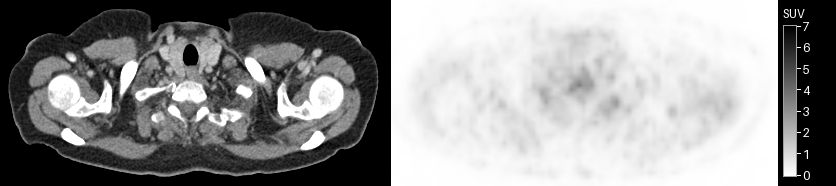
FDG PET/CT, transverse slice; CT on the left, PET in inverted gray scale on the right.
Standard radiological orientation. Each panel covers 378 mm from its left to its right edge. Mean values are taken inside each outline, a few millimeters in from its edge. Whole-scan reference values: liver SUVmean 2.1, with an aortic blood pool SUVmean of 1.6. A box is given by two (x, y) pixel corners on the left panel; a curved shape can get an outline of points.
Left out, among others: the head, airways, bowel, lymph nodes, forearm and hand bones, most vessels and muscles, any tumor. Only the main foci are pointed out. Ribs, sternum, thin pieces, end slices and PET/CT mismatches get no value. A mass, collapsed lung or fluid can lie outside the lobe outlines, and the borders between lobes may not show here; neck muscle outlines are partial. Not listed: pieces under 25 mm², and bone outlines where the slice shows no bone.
Lower neck and top of the chest.
Structures:
Left thyroid lobe: (198, 43)-(208, 70)
Right thyroid lobe: (169, 43)-(184, 74); SUVmean 1.1, below the liver
Left deep back muscles: (194, 121)-(219, 141); SUVmean 0.6
Right deep back muscles: (157, 118)-(182, 140); SUVmean 0.7
Left clavicle: (245, 57)-(263, 83)
Right clavicle: (120, 60)-(136, 94)
Left humerus: (308, 76)-(343, 115); SUVmean 1.2
Right humerus: (48, 74)-(81, 112); SUVmean 0.4
Left scapula: (277, 93)-(322, 120) and (302, 131)-(324, 149); SUVmean 1.0
Right scapula: (66, 88)-(111, 116) and (61, 129)-(83, 144); SUVmean 0.7
Vertebrae (parts of two levels): (173, 81)-(205, 101) and (169, 106)-(178, 111) and (197, 107)-(225, 125) and (168, 109)-(185, 123) and (153, 113)-(162, 121) and (193, 115)-(202, 121); SUVmean 2.1
Right rib: (136, 89)-(156, 100)
Left ribs: (236, 86)-(250, 97) and (222, 109)-(240, 120)